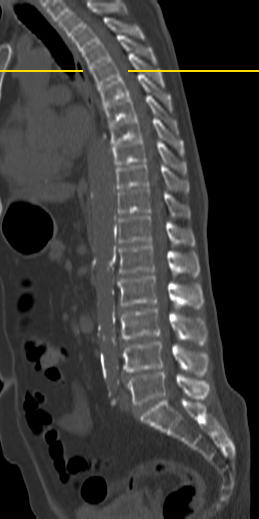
Sagittal CT along the spine; the yellow line, broken over the vertebra, marks the level of the next picture.
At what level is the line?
The slice is at T5.
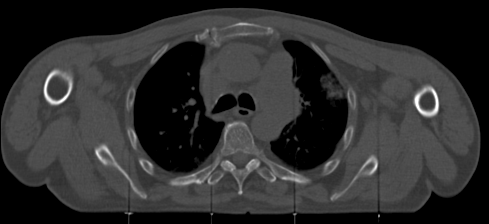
Axial CT, bone window.
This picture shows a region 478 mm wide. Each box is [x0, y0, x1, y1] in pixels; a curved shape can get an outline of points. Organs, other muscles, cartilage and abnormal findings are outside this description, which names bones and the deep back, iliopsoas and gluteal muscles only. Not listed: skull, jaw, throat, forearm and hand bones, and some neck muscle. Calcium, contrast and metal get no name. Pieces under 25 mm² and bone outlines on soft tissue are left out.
[{"structure": "T5 vertebra", "location": "[221, 121, 257, 155] and outline 221,162 229,167 234,167 235,170 245,169 255,162 259,162 259,164 243,179 240,185 240,191 242,192 240,194 237,179 230,171 221,166"}, {"structure": "part of T6", "location": "[258, 169, 274, 181] and [208, 172, 222, 183] and [246, 159, 257, 166] and [223, 161, 234, 166]"}, {"structure": "left 2nd rib", "location": "[312, 44, 330, 63]"}, {"structure": "left 3rd rib", "location": "[348, 89, 354, 109]"}, {"structure": "left 4th rib", "location": "[343, 127, 353, 149]"}, {"structure": "left 5th rib", "location": "[321, 159, 339, 175]"}, {"structure": "left 6th rib", "location": "outline 259,151 267,160 303,176 308,181 288,180 277,176 259,158"}, {"structure": "right 2nd rib", "location": "[151, 45, 166, 63]"}, {"structure": "right 3rd rib", "location": "[126, 87, 134, 111]"}, {"structure": "right 4th rib", "location": "[127, 129, 136, 149]"}, {"structure": "right 5th rib", "location": "[140, 159, 153, 174]"}, {"structure": "right 6th rib", "location": "outline 218,153 221,156 220,161 207,179 200,183 171,183 172,179 191,175 210,166"}, {"structure": "sternum", "location": "[212, 22, 272, 44]"}, {"structure": "left humerus", "location": "[413, 84, 438, 117]"}, {"structure": "right humerus", "location": "[43, 67, 73, 105]"}, {"structure": "left scapula", "location": "outline 372,153 377,157 375,171 370,176 357,178 340,196 332,199 334,193 343,190 350,183"}, {"structure": "right scapula", "location": "outline 98,142 104,142 108,146 136,187 145,193 144,197 134,192 129,181 116,168 101,163 95,152"}, {"structure": "left deep back muscles", "location": "[246, 176, 282, 194]"}, {"structure": "right deep back muscles", "location": "[203, 176, 234, 194]"}]